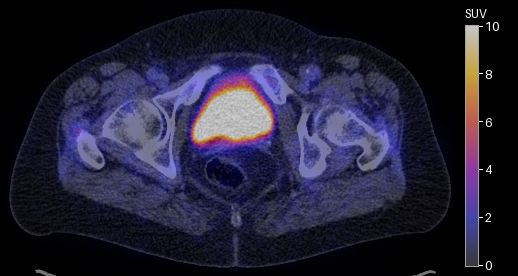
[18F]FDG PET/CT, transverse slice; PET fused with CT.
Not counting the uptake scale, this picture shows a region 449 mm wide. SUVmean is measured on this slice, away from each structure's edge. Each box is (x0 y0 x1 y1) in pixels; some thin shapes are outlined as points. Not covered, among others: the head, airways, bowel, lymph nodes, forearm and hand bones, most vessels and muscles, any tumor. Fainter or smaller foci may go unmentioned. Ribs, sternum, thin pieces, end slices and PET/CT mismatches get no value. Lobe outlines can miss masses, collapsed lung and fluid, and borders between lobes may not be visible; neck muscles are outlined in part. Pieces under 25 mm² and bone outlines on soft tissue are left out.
The slice passes through the pelvis.
| Structure | Location | Uptake |
|---|---|---|
| urinary bladder | (191 71 273 142) | peak over SUV 10, where the scale ends |
| left femoral artery | (309 66 319 76) | - |
| right femoral artery | (146 69 156 79) | - |
| left femoral vein | (300 68 310 82) | - |
| right femoral vein | (155 74 168 85) | - |
| left gluteus maximus | (258 166 400 234) | SUVmean about 0.7 |
| right gluteus maximus | (63 163 208 233) | SUVmean about 0.7 |
| right gluteus medius | (64 126 76 147) | - |
| left iliopsoas | (320 74 359 108) | SUVmean about 0.9 |
| right iliopsoas | (114 71 146 91) | SUVmean about 1.0 |
| left acetabulum and ischium | (297 108 330 177) | SUVmean about 1.2 |
| left pubic bone | (248 65 291 104) | SUVmean about 2.0 |
| right hip bone around the acetabulum | outline 208,65 217,65 222,70 205,83 194,102 183,105 176,112 171,143 176,174 174,177 164,176 135,154 158,137 162,138 168,127 163,112 152,105 152,98 179,88 195,72 | SUVmean about 1.2 |
| coccyx or lowest sacrum | (232 214 239 225) | - |
| left femur | (315 107 388 169) and (315 105 329 125) | SUVmean about 1.0 |
| right femur | (76 99 161 167) | SUVmean about 0.8 |